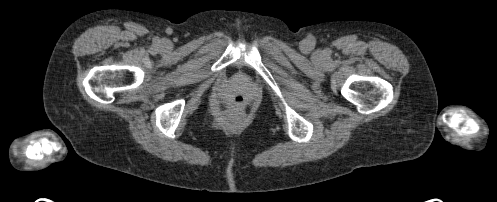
CT, axial slice, soft-tissue window.
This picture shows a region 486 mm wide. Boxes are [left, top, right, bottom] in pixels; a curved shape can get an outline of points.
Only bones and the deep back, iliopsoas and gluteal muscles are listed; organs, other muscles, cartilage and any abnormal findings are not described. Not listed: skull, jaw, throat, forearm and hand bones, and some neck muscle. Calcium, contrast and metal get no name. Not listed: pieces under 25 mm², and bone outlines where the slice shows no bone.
Pelvic level.
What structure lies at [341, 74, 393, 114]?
Left femur.
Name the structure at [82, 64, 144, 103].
Right femur.
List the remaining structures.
Left ischium: [285, 104, 312, 141]
Left iliopsoas muscle: [337, 65, 352, 78]
Left pubis: outline 243,45 255,45 262,64 275,80 279,95 255,67 246,63 242,53
Right ischium: [156, 99, 184, 138]
Right pubis: [211, 42, 241, 70]
Right iliopsoas muscle: [126, 47, 147, 61]
Right gluteus maximus: outline 112,108 136,111 157,133 202,151 207,161 197,164 166,160 149,152 137,143
Left gluteus maximus: outline 353,116 362,117 364,123 329,155 281,166 262,167 256,163 256,157 263,151 280,145 310,144 331,125